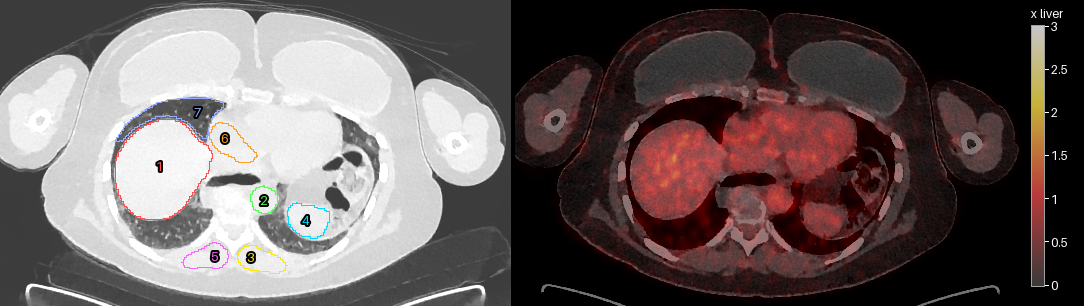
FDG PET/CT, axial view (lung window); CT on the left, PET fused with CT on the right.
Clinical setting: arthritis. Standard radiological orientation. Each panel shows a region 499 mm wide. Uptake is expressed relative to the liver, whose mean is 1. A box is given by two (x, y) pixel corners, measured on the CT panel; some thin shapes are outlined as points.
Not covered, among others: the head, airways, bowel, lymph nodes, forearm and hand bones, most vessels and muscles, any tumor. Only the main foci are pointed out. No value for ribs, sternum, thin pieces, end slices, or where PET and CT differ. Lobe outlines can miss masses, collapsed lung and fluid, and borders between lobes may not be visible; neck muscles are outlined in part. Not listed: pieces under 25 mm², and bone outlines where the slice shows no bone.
Lower chest and upper abdomen.
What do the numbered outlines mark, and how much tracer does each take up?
1: liver
2: aorta, about 0.9 x liver
3: left paraspinal muscles, about 0.3 x liver
4: spleen
5: right paraspinal muscles, about 0.3 x liver
6: right atrium, about 0.9 x liver
7: middle lobe of the right lung
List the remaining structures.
Lower lobe of the left lung: outline (279, 182) (286, 184) (281, 219) (288, 230) (304, 242) (326, 242) (346, 233) (343, 238) (331, 249) (306, 255) (287, 252) (270, 241) (258, 220) (262, 214) (271, 213) (278, 204) and (370, 151)-(380, 179)
Lower lobe of the right lung: (113, 188)-(212, 249) and (210, 176)-(231, 186) and (112, 141)-(120, 163)
Upper lobe of the left lung: (341, 116)-(378, 152)
Heart muscle: outline (309, 112) (325, 112) (336, 120) (339, 125) (336, 147) (327, 161) (307, 174) (283, 176) (272, 165) (272, 149) (286, 131); about 0.7 x liver
Left ventricle: (288, 118)-(333, 162); about 0.8 x liver
Right ventricle: (234, 106)-(308, 154); about 0.8 x liver
IVC: (212, 156)-(240, 172)
Left humerus: (447, 131)-(467, 153); about 0.1 x liver
Right humerus: (27, 108)-(49, 132); about 0.1 x liver
Sternum: (240, 89)-(272, 102)
Vertebrae (parts of two levels): (219, 191)-(238, 201) and (218, 227)-(228, 236) and (241, 227)-(251, 238) and (218, 236)-(251, 255)
Right ribs: (151, 89)-(185, 104) and (109, 122)-(122, 141) and (103, 162)-(110, 181) and (107, 195)-(117, 222) and (189, 218)-(217, 248) and (129, 238)-(163, 260)
Left ribs: (332, 106)-(359, 121) and (377, 134)-(387, 148) and (380, 163)-(387, 182) and (363, 197)-(374, 219) and (251, 222)-(280, 253) and (309, 239)-(347, 264)